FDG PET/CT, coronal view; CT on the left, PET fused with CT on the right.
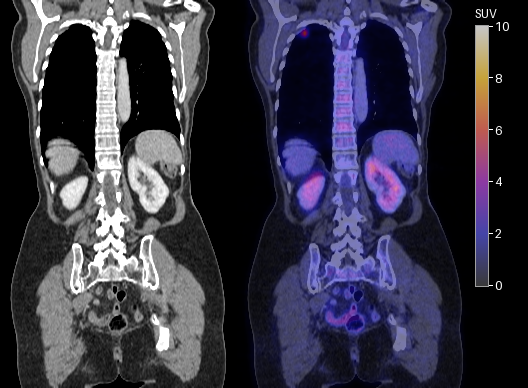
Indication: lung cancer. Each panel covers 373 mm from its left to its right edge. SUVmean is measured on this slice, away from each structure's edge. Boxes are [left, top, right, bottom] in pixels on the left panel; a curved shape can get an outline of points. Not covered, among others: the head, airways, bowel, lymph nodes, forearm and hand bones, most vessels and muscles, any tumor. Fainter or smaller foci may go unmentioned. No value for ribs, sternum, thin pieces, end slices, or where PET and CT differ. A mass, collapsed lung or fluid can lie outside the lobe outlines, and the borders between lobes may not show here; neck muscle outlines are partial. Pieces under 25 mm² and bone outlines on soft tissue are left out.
The plane lies in the back part of the trunk.
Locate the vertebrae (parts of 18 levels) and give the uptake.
At [109, 0, 112, 3] and [106, 7, 112, 14] and [123, 11, 127, 18] and [102, 17, 115, 25] and [93, 22, 105, 35] and [112, 26, 121, 35] and [99, 36, 103, 44] and [111, 36, 115, 50] and [97, 51, 114, 63] and [97, 64, 114, 76] and [97, 77, 114, 89] and [96, 92, 115, 102] and [96, 105, 115, 117] and [95, 118, 117, 132] and [95, 135, 119, 149] and [95, 152, 120, 168] and [110, 171, 119, 185] and [98, 172, 103, 181] and [95, 193, 103, 205] and [116, 193, 119, 201] and [97, 208, 128, 235] and [120, 227, 123, 235] and [96, 229, 98, 235] and [99, 234, 120, 248] and [111, 242, 125, 258] and [93, 244, 97, 250] and [98, 249, 108, 258]; SUVmean 2.5.
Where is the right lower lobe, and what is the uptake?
At [40, 58, 95, 168]; SUVmean 0.5.
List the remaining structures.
Left hip bone: [151, 315, 168, 350]; SUVmean 0.9
Left kidney: [128, 156, 168, 213]; SUVmean 3.5
Spleen: [134, 131, 181, 164]; SUVmean 2.2
Left clavicle: [164, 0, 180, 5]
Right gluteus maximus: [38, 264, 81, 383]; SUVmean 0.8
Right psoas: [92, 186, 93, 194]
Left deep back muscles: [113, 0, 129, 20]; SUVmean 1.1
Aorta: [116, 56, 131, 123]; SUVmean 1.9
Left psoas: outline 123,176 130,193 133,215 128,209 127,202 124,200 125,193 122,183
Left gluteus maximus: [167, 266, 203, 376]; SUVmean 0.8
Sacrum: [80, 255, 144, 290]; SUVmean 1.9
Right ilium: [71, 244, 82, 293]; SUVmean 1.6
Left ribs: [134, 13, 148, 18] and [123, 24, 127, 27] and [158, 28, 164, 36] and [118, 36, 120, 42] and [165, 43, 170, 50] and [115, 49, 117, 55] and [168, 54, 173, 63] and [171, 69, 175, 78] and [172, 86, 176, 98] and [176, 109, 178, 119] and [181, 135, 182, 145] and [181, 165, 183, 173]
Right ribs: [60, 21, 92, 27] and [50, 34, 56, 42] and [92, 34, 96, 40] and [95, 47, 98, 53] and [45, 49, 51, 55] and [42, 62, 47, 70] and [38, 79, 42, 91] and [38, 99, 40, 110] and [36, 127, 39, 138] and [40, 156, 42, 164] and [50, 182, 51, 190]
Right kidney: [59, 176, 87, 209]; SUVmean 3.5
Right upper lobe: [46, 24, 95, 74]; SUVmean 0.5
Left upper lobe: [121, 21, 168, 61]; SUVmean 0.5
Right deep back muscles: [91, 0, 106, 21] and [79, 231, 98, 245]; SUVmean 1.0
Liver: [45, 139, 78, 175]; SUVmean 2.1
Left lower lobe: [120, 47, 178, 151]; SUVmean 0.5
Left ilium: [139, 234, 158, 290]; SUVmean 1.7
Left gluteus medius: [151, 240, 174, 293]; SUVmean 0.9
Right gluteus medius: [62, 251, 72, 280]; SUVmean 1.2
Left scapula: outline 181,21 184,22 180,36 184,95 180,102 179,94 183,83 181,51 179,37 176,30 170,27 169,22 178,24 and [184, 0, 198, 10]; SUVmean 1.1
Right scapula: outline 31,0 40,0 42,12 46,17 58,17 57,20 46,23 42,30 34,66 35,81 33,67 38,37 41,31 41,21; SUVmean 1.0
On PET there is increased uptake at [131, 163, 141, 173], [148, 172, 156, 183] and [154, 184, 161, 192], in or next to the left kidney (brightest of these: peak SUV 5.1 in this picture). On PET there is increased uptake at [69, 176, 80, 188], in or next to the right kidney (peak SUV 4.6 in this picture).
A focus of increased uptake lies in the right lung field, in or next to the right upper lobe, at [64, 30, 69, 36]; peak SUV 5.7 in this picture.